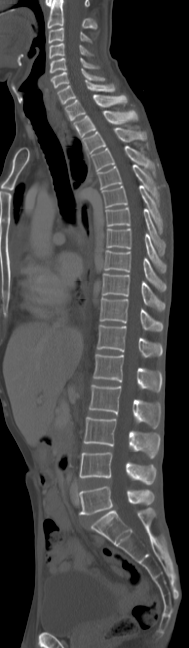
Sagittal CT following the curve of the spine, bone window.
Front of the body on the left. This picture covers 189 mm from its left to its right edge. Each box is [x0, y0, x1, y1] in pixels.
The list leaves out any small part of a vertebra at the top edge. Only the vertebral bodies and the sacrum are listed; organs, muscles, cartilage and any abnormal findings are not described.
[{"structure": "C2", "location": "[48, 0, 63, 28] (cut by the top edge)"}, {"structure": "C3", "location": "[48, 29, 63, 40]"}, {"structure": "C4", "location": "[50, 44, 63, 55]"}, {"structure": "C5", "location": "[51, 59, 65, 69]"}, {"structure": "C6", "location": "[53, 74, 66, 85]"}, {"structure": "C7", "location": "[59, 88, 72, 100]"}, {"structure": "T1", "location": "[67, 101, 83, 117]"}, {"structure": "T2", "location": "[76, 117, 93, 134]"}, {"structure": "T3", "location": "[84, 134, 102, 150]"}, {"structure": "T4", "location": "[93, 151, 111, 168]"}, {"structure": "T5", "location": "[99, 168, 120, 186]"}, {"structure": "T6", "location": "[103, 189, 126, 206]"}, {"structure": "T7", "location": "[106, 210, 130, 225]"}, {"structure": "T8", "location": "[106, 229, 131, 248]"}, {"structure": "T9", "location": "[105, 252, 130, 270]"}, {"structure": "T10", "location": "[102, 274, 129, 294]"}, {"structure": "T11", "location": "[100, 300, 127, 321]"}, {"structure": "T12", "location": "[97, 327, 125, 348]"}, {"structure": "L1", "location": "[94, 355, 122, 380]"}, {"structure": "L2", "location": "[90, 387, 119, 411]"}, {"structure": "L3", "location": "[84, 418, 115, 444]"}, {"structure": "L4", "location": "[80, 453, 111, 477]"}, {"structure": "L5", "location": "[81, 487, 111, 513]"}, {"structure": "sacrum and coccyx", "location": "[92, 510, 177, 635]"}]